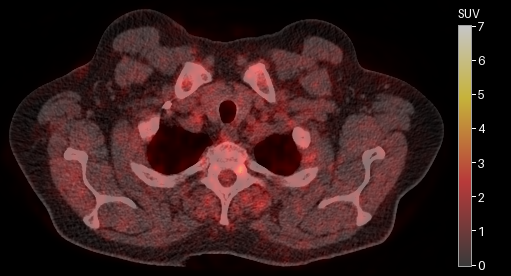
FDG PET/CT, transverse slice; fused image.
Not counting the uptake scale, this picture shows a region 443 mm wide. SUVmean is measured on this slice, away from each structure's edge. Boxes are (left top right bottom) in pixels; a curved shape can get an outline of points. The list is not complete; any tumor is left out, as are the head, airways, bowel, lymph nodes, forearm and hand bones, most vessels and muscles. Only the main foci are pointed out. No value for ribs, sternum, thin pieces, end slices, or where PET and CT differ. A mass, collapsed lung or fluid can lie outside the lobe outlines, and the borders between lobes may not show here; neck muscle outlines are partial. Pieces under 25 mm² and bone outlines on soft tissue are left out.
The slice passes through the thoracic inlet.
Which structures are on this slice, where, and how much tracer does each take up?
Structures:
- Left upper lobe: (256 136 296 174); SUVmean about 0.8
- Right upper lobe: (149 129 208 172); SUVmean about 0.6
- Left thyroid lobe: (227 87 251 121); SUVmean about 1.4
- Right thyroid lobe: (201 85 226 121); SUVmean about 1.4
- Left deep back muscles: (231 189 270 222); SUVmean about 1.6
- Right deep back muscles: (183 189 219 222); SUVmean about 1.3
- Left clavicle: (244 64 275 101); SUVmean about 1.8
- Right clavicle: (174 63 210 98); SUVmean about 1.9
- Left scapula: outline 375,147 380,147 384,156 370,164 369,179 358,198 360,208 370,218 358,225 357,210 352,203 320,207 323,201 348,194 362,183 365,176 363,153; SUVmean about 0.9
- Right scapula: outline 68,148 86,154 85,176 98,193 124,197 134,206 120,201 104,203 97,211 98,226 87,225 84,218 94,209 96,199 84,183 80,163 65,158; SUVmean about 1.1
- Vertebrae (parts of two levels): (208 141 247 161) and outline 239,161 249,175 261,178 264,185 251,183 232,195 225,212 227,223 220,223 222,199 199,179 206,175 211,162; SUVmean about 1.8
- Right ribs: (140 119 158 140) and outline 206,156 208,161 204,168 180,177 181,180 171,186 149,185 132,168 132,164 136,164 162,175 179,175
- Left ribs: (292 129 308 148) and (247 158 276 176) and (280 169 316 186)